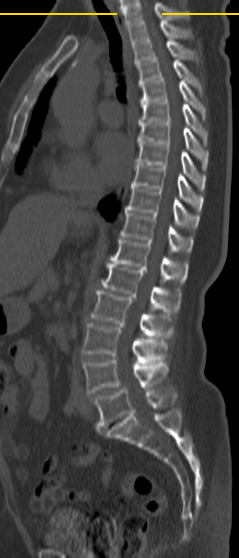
The yellow line on this side view shows where the following axial slice lies.
The line runs through the body of T1.
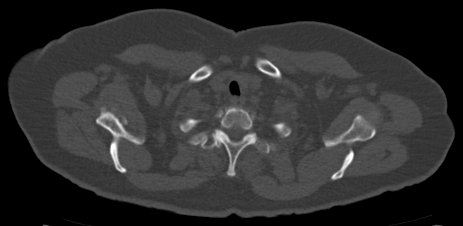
Transverse CT slice, bone window.
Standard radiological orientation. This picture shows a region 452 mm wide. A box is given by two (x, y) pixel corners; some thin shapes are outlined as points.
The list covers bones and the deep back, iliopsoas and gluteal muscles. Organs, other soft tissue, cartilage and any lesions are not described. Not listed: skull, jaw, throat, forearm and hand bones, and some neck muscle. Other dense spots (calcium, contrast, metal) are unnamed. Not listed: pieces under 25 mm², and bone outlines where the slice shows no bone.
[{"structure": "T1 vertebra", "location": "outline (216, 129) (224, 132) (231, 142) (240, 142) (247, 134) (255, 134) (257, 139) (238, 152) (234, 175) (227, 173) (230, 157) (224, 143) (216, 138) (222, 133) and (221, 108)-(252, 128)"}, {"structure": "part of T2", "location": "(202, 131)-(221, 148) and (258, 142)-(269, 151)"}, {"structure": "left 1st rib", "location": "(275, 123)-(290, 136)"}, {"structure": "right 1st rib", "location": "(181, 119)-(200, 131)"}, {"structure": "right 2nd rib", "location": "(190, 134)-(200, 144)"}, {"structure": "left clavicle", "location": "(257, 59)-(281, 79)"}, {"structure": "right clavicle", "location": "(189, 66)-(211, 83)"}, {"structure": "left humerus", "location": "(359, 108)-(380, 128)"}, {"structure": "left scapula", "location": "outline (356, 115) (373, 127) (375, 134) (351, 146) (352, 162) (340, 177) (334, 179) (332, 175) (342, 165) (348, 147) (338, 144) (321, 151) (319, 144) (323, 136) (344, 131)"}, {"structure": "right scapula", "location": "outline (103, 107) (122, 117) (129, 132) (144, 138) (142, 144) (125, 139) (119, 142) (117, 154) (125, 169) (123, 172) (115, 167) (110, 156) (113, 136) (96, 122)"}, {"structure": "left deep back muscles", "location": "(239, 148)-(264, 176)"}, {"structure": "right deep back muscles", "location": "(198, 148)-(226, 171)"}]